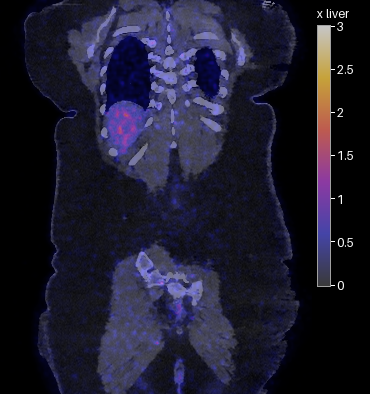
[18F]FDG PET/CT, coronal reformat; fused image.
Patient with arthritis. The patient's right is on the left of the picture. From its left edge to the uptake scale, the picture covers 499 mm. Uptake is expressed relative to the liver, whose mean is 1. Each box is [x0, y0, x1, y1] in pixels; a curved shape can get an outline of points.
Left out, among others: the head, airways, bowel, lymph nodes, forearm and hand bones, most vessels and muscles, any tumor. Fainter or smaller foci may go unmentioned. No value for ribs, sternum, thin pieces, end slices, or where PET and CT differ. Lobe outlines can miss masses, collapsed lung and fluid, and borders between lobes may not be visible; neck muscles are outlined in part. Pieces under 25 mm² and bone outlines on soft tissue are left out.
The plane lies in the back part of the trunk.
On this slice:
- Liver: [105, 101, 140, 147]; mean uptake on this slice 0.9 times the whole liver's mean
- Left lower lobe: [196, 48, 219, 93]; mean uptake 0.3 times the liver's
- Right lower lobe: [105, 36, 150, 107]; mean uptake 0.3 times the liver's
- Left deep back muscles: [174, 78, 212, 168] and [171, 14, 189, 57] and [176, 61, 184, 69]; mean uptake 0.2 times the liver's
- Right deep back muscles: [136, 93, 170, 182] and [148, 14, 166, 57] and [153, 251, 172, 274] and [158, 80, 164, 85]; mean uptake 0.2 times the liver's
- Left gluteus maximus: [191, 273, 231, 375]; mean uptake 0.2 times the liver's
- Right gluteus maximus: [100, 256, 159, 393]; mean uptake 0.2 times the liver's
- Right ilium: [135, 251, 151, 277]; mean uptake 0.4 times the liver's
- Sacrum: [147, 269, 201, 304]; mean uptake 0.4 times the liver's
- Left scapula: [233, 34, 244, 64]
- Right scapula: outline 112,9 113,12 111,17 99,30 98,40 93,46 92,55 89,57 88,48 93,44 93,40 96,37 98,28 107,19 107,16 112,12
- Vertebrae (parts of 8 levels): [168, 35, 170, 42] and [149, 39, 154, 45] and [166, 45, 172, 53] and [180, 53, 188, 59] and [152, 54, 158, 60] and [164, 58, 174, 67] and [180, 68, 188, 73] and [154, 69, 174, 83] and [182, 84, 189, 89] and [154, 85, 162, 90] and [168, 89, 174, 102] and [186, 100, 189, 105] and [155, 101, 160, 109] and [171, 110, 173, 120] and [172, 128, 174, 133] and [171, 140, 174, 147]; mean uptake 0.4 times the liver's
- Right ribs: [113, 25, 138, 35] and [141, 38, 150, 45] and [104, 48, 112, 58] and [148, 53, 153, 59] and [100, 66, 106, 75] and [150, 66, 155, 73] and [151, 81, 156, 89] and [100, 84, 105, 93] and [148, 99, 154, 107] and [100, 105, 104, 114] and [145, 118, 151, 125] and [101, 128, 107, 137] and outline 144,145 145,149 143,153 134,164 130,164 131,159 and [108, 148, 116, 154]
- Left ribs: [195, 33, 215, 38] and [186, 49, 196, 57] and [213, 50, 223, 59] and [186, 64, 193, 72] and [220, 70, 227, 78] and [187, 80, 196, 87] and [219, 88, 225, 97] and [194, 98, 222, 114] and [201, 118, 219, 130]